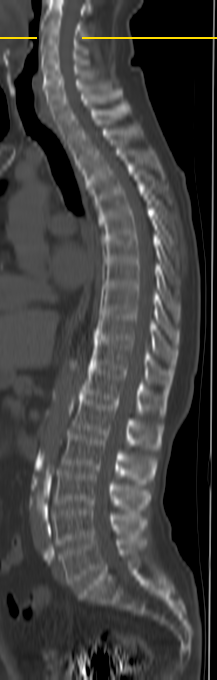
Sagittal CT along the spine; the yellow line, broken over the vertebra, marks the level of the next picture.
The slice is at C3.
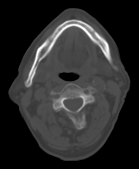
CT, axial slice, bone window.
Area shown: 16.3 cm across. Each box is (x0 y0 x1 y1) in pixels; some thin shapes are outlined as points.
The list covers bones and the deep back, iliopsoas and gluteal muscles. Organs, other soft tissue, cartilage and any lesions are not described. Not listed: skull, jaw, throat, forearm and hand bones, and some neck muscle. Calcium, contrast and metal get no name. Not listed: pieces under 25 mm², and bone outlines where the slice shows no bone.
Part of C2: (67 112 85 129). C3: (51 83 95 111).